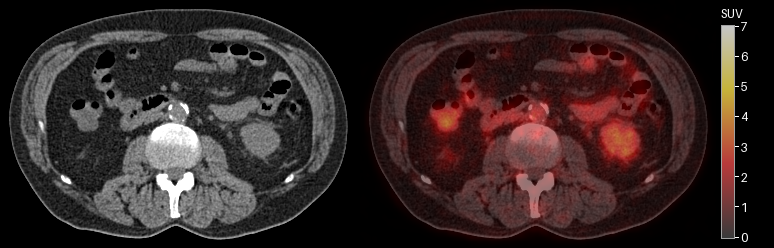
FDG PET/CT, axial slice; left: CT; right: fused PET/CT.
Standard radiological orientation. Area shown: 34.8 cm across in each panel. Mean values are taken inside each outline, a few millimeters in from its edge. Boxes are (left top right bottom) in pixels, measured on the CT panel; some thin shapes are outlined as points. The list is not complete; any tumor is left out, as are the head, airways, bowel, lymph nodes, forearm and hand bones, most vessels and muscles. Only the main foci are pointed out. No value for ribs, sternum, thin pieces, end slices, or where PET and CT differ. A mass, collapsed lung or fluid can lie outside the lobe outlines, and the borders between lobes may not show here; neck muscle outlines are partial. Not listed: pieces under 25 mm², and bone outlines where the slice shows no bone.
Abdominal level.
Left kidney (240 123 279 157): SUVmean 3.0. Aorta, (168 102 187 121), SUVmean 2.2. Inferior vena cava at (146 111 162 121). Left deep back muscles, (182 183 252 224), SUVmean 0.6. Right deep back muscles (99 186 167 224): SUVmean 0.6. The left psoas is at (202 137 225 171), SUVmean 0.6. Right psoas (123 137 144 176): SUVmean 0.8. Vertebrae (parts of two levels), (150 123 196 147) and (185 172 193 185) and (156 174 165 184) and outline 163,178 173,186 183,178 189,182 190,187 187,190 183,188 178,195 176,203 178,216 171,216 170,192 160,187, SUVmean 1.4. The right rib is at (62 175 70 182). Left rib at (287 174 292 181).